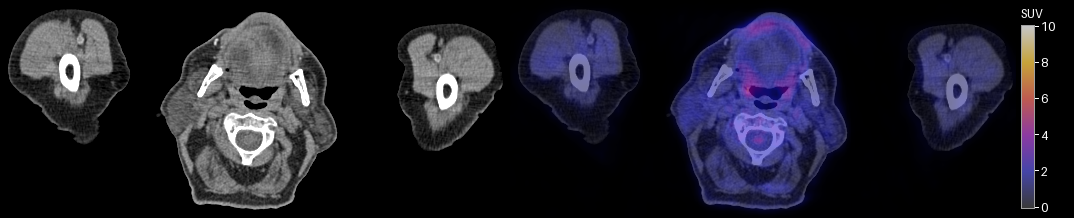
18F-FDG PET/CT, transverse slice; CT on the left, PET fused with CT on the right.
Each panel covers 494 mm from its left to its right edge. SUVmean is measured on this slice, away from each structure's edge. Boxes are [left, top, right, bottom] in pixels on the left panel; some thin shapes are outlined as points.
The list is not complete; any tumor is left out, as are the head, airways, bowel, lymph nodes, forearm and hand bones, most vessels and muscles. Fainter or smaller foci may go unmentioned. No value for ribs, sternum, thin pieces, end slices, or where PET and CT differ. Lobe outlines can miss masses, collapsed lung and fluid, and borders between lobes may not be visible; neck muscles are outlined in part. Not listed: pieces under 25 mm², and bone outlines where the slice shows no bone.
Level of the upper cervical spine.
Left humerus, [436, 74, 456, 110], SUVmean 1.0. Right humerus [60, 54, 79, 92]: SUVmean 0.9. The cervical vertebra is at [225, 113, 276, 164], SUVmean 2.3.
Focal uptake at the level of the upper neck, near the midline, in front of the spine, at [233, 76, 247, 96]: peak SUV 4.7 in this picture. A focus of increased uptake lies at the level of the upper neck, over 4 cm in front of the spine, near the midline, at [240, 22, 262, 32]; peak SUV 3.6 in this picture.